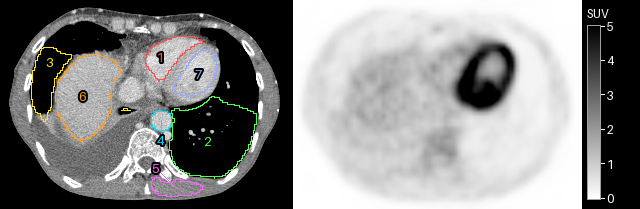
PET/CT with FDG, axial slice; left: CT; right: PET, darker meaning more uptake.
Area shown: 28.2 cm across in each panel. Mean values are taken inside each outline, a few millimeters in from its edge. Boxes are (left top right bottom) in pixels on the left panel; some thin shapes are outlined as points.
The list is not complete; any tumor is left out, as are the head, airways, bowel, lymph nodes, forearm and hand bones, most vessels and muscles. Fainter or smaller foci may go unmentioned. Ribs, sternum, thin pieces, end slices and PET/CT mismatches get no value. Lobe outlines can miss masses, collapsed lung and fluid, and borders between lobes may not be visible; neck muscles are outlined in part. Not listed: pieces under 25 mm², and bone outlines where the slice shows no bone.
Level of the lung bases and upper abdomen.
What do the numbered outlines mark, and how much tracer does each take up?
1: right ventricle, SUVmean 1.8
2: left lower lobe, SUVmean 0.5
3: right lower lobe, SUVmean 0.5
4: aorta, SUVmean 1.1
5: left deep back muscles, SUVmean 0.7
6: liver, SUVmean 1.5
7: left ventricle, SUVmean 3.1
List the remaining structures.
Right middle lobe: (51 117 127 176) and (44 22 124 53); SUVmean 0.7
Left upper lobe: (203 28 257 112); SUVmean 0.3
Myocardium: outline 203,42 214,45 222,57 219,84 200,103 175,103 166,95 166,76 186,51; peak above SUV 5, the top of the scale
Right atrium: (135 60 157 87)
Inferior vena cava: (118 77 144 101); SUVmean 1.1
Right deep back muscles: (100 177 142 195); SUVmean 0.7
Sternum: (137 27 145 31)
Vertebrae (parts of two levels): (123 128 170 181) and (145 185 148 193); SUVmean 1.8
Right ribs: (32 37 43 52) and (24 74 31 90) and (28 105 31 121) and (37 142 48 164) and (105 157 127 180) and (64 176 80 187)
Left ribs: (242 40 253 55) and (255 73 262 89) and (258 102 262 118) and (251 133 257 150) and (165 155 187 178) and (218 168 236 183)